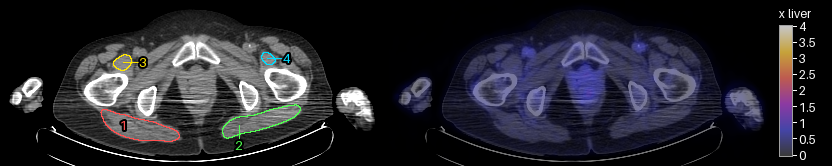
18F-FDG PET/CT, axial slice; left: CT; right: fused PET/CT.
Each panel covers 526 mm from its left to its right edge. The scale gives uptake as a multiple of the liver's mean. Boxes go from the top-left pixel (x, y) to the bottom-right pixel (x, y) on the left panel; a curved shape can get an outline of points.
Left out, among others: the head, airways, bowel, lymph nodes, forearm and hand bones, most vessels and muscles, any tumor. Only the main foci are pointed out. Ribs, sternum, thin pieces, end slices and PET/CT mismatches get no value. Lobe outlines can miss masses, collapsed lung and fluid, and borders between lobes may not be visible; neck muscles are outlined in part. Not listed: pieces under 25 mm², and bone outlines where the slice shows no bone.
Pelvic level.
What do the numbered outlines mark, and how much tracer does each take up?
1: right gluteus maximus, about 0.3 x liver
2: left gluteus maximus, about 0.2 x liver
3: right iliopsoas muscle, about 0.3 x liver
4: left iliopsoas muscle
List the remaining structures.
Left femoral artery: (251, 44) to (254, 47)
Right femoral artery: (134, 48) to (138, 53)
Left ischium: (239, 81) to (257, 110); about 0.4 x liver
Left pubis: (196, 41) to (219, 64); about 0.4 x liver
Right ischium: (137, 86) to (155, 115); about 0.4 x liver
Right pubis: (172, 41) to (194, 66); about 0.4 x liver
Left femur: (264, 68) to (306, 101); about 0.2 x liver
Right femur: (84, 72) to (128, 105); about 0.3 x liver